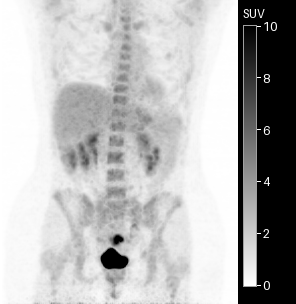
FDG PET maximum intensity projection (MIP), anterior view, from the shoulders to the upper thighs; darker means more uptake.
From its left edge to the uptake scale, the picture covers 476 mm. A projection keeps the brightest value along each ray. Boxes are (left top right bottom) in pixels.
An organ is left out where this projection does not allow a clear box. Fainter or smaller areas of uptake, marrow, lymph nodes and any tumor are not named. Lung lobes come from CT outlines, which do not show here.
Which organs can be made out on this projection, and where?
[{"structure": "spleen", "location": "(138 99 185 155)", "uptake": "projected value about SUV 2.3"}, {"structure": "right kidney", "location": "(67 125 110 175)", "uptake": "peak SUV 7.4 in this picture"}, {"structure": "left kidney", "location": "(129 123 165 178)", "uptake": "peak SUV 6.6 in this picture"}, {"structure": "urinary bladder", "location": "(99 246 129 273)", "uptake": "peak above SUV 10, the top of the scale"}]
Further increased uptake at (108 233 124 246) and (107 276 114 283) (brightest of these: peak above SUV 10, the top of the scale) lies outside the named organs, though on this projection it may overlap them.